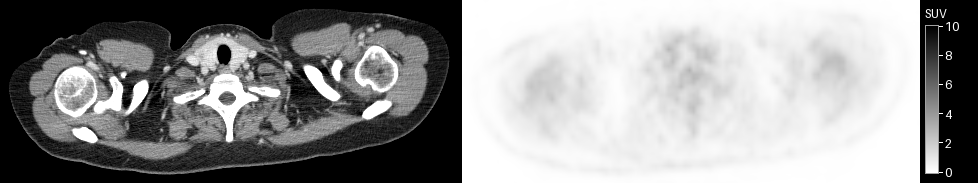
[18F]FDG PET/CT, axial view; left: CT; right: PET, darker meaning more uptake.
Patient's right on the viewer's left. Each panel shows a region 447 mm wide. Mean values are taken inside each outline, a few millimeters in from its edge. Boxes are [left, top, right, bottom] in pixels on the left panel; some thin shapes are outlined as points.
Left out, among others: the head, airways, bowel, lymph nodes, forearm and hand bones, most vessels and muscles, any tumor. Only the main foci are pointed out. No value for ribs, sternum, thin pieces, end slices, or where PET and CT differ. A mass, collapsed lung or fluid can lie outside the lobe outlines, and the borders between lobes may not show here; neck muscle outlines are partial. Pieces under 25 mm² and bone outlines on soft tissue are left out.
The slice passes through the thoracic inlet.
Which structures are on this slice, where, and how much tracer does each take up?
Structures:
- Left thyroid lobe: [221, 39, 247, 69]; SUVmean about 2.1
- Right thyroid lobe: [196, 39, 220, 69]; SUVmean about 2.2
- Left deep back muscles: [236, 109, 259, 135]; SUVmean about 0.8
- Right deep back muscles: [197, 110, 222, 135]; SUVmean about 0.8
- Left clavicle: [305, 66, 342, 101]; SUVmean about 0.9
- Right clavicle: outline 142,81 147,84 145,94 130,112 123,114 122,112 131,102 134,87
- Left humerus: [355, 46, 397, 93]; SUVmean about 1.9
- Right humerus: [55, 67, 97, 117]; SUVmean about 1.7
- Left scapula: [363, 98, 390, 118] and [332, 61, 341, 89]
- Right scapula: [92, 78, 122, 113] and [73, 127, 96, 141]; SUVmean about 1.2
- Vertebrae (parts of two levels): [214, 73, 238, 80] and outline 236,82 241,84 243,92 258,96 258,100 247,101 236,110 232,140 227,140 227,124 222,115 212,106 197,101 210,94 211,84 230,86; SUVmean about 1.7
- Right rib: [174, 90, 204, 103]
- Left rib: [250, 87, 278, 95]